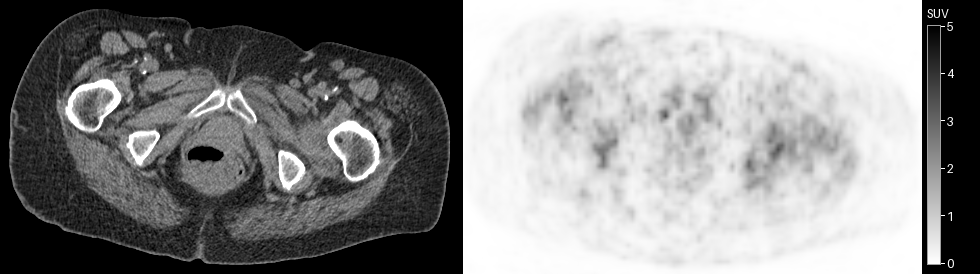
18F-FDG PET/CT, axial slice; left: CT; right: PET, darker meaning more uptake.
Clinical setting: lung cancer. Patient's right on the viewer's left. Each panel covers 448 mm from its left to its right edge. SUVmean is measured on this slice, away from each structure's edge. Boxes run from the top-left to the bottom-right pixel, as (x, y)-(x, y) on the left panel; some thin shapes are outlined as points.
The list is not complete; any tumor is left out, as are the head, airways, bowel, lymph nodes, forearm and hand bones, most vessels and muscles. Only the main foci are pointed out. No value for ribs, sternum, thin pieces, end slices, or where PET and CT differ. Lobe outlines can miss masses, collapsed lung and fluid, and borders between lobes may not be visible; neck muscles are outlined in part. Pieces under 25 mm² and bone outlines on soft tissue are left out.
Pelvic level.
| Structure | Location | Uptake |
|---|---|---|
| left gluteus maximus | (232, 182)-(378, 240) | SUVmean 0.5 |
| right gluteus maximus | (67, 133)-(180, 226) | SUVmean 0.5 |
| left iliopsoas | (335, 102)-(351, 118) | - |
| right iliopsoas | (113, 71)-(127, 86) | - |
| left ischium | (278, 150)-(304, 189) | SUVmean 1.8 |
| left pubic bone | (227, 90)-(255, 126) | SUVmean 1.8 |
| right ischium | (127, 130)-(158, 166) | SUVmean 2.0 |
| right pubic bone | (185, 88)-(224, 118) | SUVmean 1.7 |
| left femur | (328, 120)-(379, 180) | SUVmean 1.4 |
| right femur | (65, 78)-(120, 131) | SUVmean 1.4 |